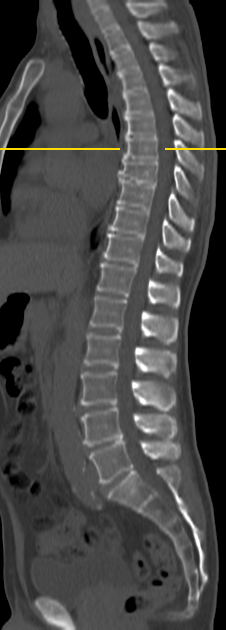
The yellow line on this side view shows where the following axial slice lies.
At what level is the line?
The line crosses the T7 vertebral body.
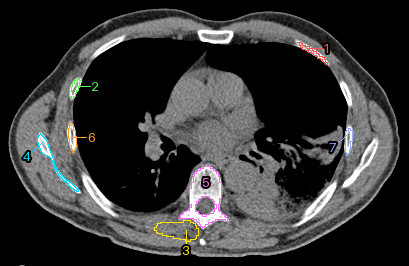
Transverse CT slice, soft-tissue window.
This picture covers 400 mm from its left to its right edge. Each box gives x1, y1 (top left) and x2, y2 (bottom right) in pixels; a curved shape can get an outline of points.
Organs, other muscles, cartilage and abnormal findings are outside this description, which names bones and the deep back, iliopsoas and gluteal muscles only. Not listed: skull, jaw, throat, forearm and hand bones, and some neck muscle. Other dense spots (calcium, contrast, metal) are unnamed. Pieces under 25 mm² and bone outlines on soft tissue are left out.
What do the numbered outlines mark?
1: left rib 4
2: right rib 5
3: right paraspinal muscles
4: right scapula
5: T7
6: right rib 6
7: left rib 6
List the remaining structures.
Left rib 5: x1=340 y1=82 x2=350 y2=105
Left rib 7: outline 333,183 335,183 335,187 332,193 318,212 298,226 293,226 302,219 305,211
Right rib 4: x1=92 y1=37 x2=122 y2=56
Right rib 7: outline 83,176 88,177 110,202 110,209 116,216 103,209 89,193
Sternum: x1=197 y1=29 x2=233 y2=43
Left scapula: outline 373,140 377,141 377,145 371,160 351,183 344,185 359,165 365,150
Left paraspinal muscles: x1=208 y1=223 x2=253 y2=244